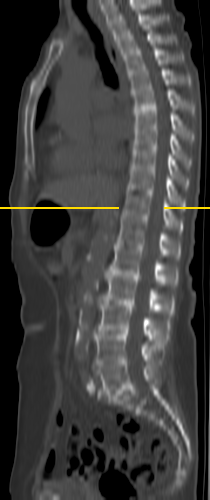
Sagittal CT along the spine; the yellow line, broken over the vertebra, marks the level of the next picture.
The line runs through the body of T11.
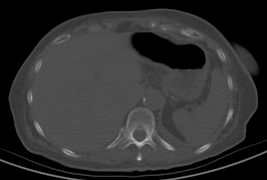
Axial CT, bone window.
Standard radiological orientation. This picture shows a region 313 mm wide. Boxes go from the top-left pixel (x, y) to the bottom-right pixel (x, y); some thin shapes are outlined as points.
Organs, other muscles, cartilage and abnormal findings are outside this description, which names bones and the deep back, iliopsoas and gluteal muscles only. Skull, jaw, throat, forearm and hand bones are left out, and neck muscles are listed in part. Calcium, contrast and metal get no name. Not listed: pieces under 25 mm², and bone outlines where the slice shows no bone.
T11 vertebra at (119, 108) to (156, 148). Left 6th rib at (187, 30) to (201, 37). Left 7th rib at (217, 49) to (225, 61). The left 8th rib is at (228, 76) to (232, 88). The left 9th rib is at (225, 109) to (232, 124). The left 10th rib is at (195, 143) to (210, 153). Left 11th rib: (152, 130) to (174, 150). The right 6th rib is at (53, 35) to (69, 43). Right 7th rib: (35, 60) to (41, 71). Right 8th rib: (28, 91) to (31, 103). Right 9th rib at (34, 122) to (43, 136). The right 10th rib is at (62, 149) to (79, 156). Right 11th rib: (106, 128) to (126, 148). Left deep back muscles at (143, 148) to (180, 161). Right deep back muscles at (97, 148) to (135, 160).